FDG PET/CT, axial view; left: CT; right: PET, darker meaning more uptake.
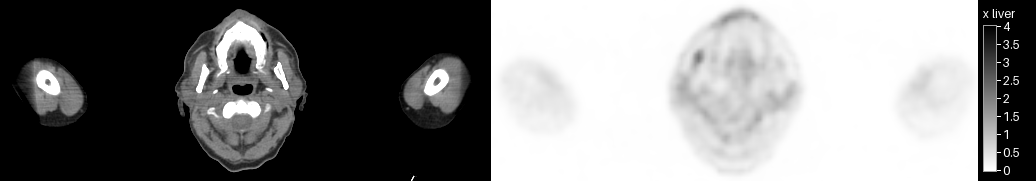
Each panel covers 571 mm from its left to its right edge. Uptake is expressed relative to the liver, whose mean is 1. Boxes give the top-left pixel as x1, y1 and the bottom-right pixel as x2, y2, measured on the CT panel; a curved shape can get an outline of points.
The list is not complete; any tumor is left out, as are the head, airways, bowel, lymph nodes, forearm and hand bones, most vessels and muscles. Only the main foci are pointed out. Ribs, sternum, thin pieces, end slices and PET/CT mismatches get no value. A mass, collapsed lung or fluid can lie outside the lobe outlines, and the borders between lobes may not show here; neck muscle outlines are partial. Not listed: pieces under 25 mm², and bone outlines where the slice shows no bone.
Level of the upper cervical spine.
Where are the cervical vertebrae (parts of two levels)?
At x1=223 y1=102 x2=235 y2=117 and x1=248 y1=102 x2=259 y2=115 and x1=236 y1=102 x2=247 y2=112 and x1=266 y1=105 x2=269 y2=110 and x1=208 y1=108 x2=215 y2=115.
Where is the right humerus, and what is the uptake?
At x1=36 y1=70 x2=58 y2=93; about 0.4 x liver.
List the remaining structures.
Left humerus: x1=425 y1=68 x2=448 y2=94; about 0.6 x liver
Focal uptake at the level of the upper neck, over 4 cm in front of the spine, right of the midline, at x1=203 y1=51 x2=211 y2=65: up to 2.1 x liver. There is a focus of increased uptake at the level of the upper neck, over 4 cm in front of the spine, near the midline (up to 1.7 x liver), at x1=230 y1=13 x2=251 y2=23.